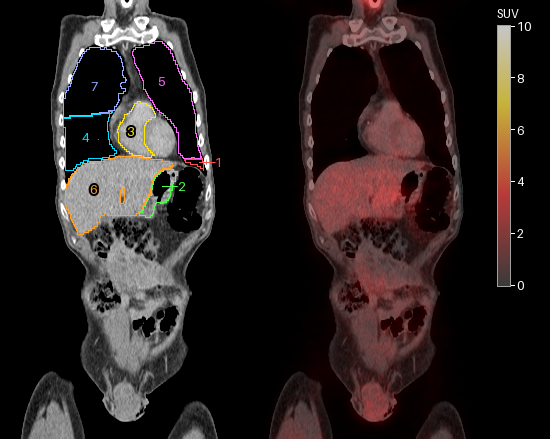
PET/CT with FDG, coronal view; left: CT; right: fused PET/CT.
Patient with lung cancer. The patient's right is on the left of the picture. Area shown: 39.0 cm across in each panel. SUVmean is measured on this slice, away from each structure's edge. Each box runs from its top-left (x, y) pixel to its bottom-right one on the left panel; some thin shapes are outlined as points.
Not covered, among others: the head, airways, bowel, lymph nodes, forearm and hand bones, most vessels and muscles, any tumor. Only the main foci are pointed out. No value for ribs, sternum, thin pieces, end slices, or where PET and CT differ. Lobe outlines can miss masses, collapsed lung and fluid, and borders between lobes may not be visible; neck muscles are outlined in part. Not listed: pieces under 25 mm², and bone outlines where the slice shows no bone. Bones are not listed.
The plane lies in the front part of the trunk.
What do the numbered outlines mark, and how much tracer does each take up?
1: lower lobe of the left lung
2: stomach with its contents, mean SUV 1.1, below the liver
3: right ventricle, mean SUV 1.3, below the liver
4: middle lobe of the right lung, mean SUV 0.2, well below the liver
5: upper lobe of the left lung, mean SUV 0.3, well below the liver
6: liver, mean SUV 2.0
7: upper lobe of the right lung, mean SUV 0.3, well below the liver
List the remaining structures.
Gallbladder: (100, 214) to (109, 222)
Lower lobe of the right lung: (65, 171) to (71, 177)
Heart muscle: (145, 116) to (177, 157); mean SUV 1.5, below the liver
Right atrium: (108, 109) to (118, 127)
Left ventricle: (152, 124) to (172, 153); mean SUV 1.5, below the liver
Portal or splenic vein: (121, 189) to (123, 194)
Pulmonary artery: (141, 101) to (149, 104)
Focal uptake in the lower neck, near the midline, at (113, 0) to (131, 8): SUV up to 3.5 here.